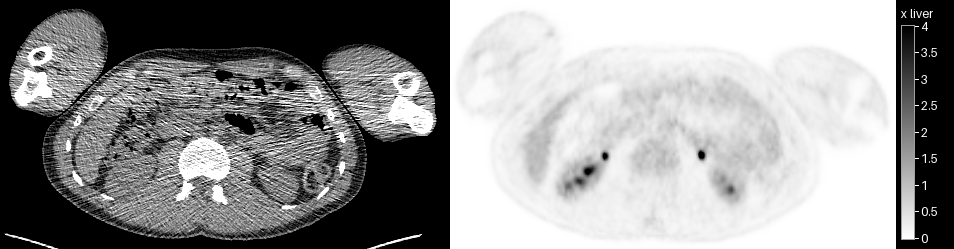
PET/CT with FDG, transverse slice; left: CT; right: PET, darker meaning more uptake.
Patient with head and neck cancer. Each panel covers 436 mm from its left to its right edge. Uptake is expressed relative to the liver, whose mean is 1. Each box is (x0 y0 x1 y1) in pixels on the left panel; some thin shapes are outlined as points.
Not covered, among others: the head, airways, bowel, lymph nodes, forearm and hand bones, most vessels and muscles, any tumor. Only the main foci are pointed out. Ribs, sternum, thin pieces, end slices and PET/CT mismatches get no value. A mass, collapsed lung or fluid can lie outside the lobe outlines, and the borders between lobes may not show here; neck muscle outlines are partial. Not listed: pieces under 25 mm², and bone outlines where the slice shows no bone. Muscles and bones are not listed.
Abdomen.
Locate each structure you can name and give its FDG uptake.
[{"structure": "left kidney", "location": "(256 167 297 201)", "uptake": "mean uptake 1.4 times the liver's"}, {"structure": "right kidney", "location": "(104 156 154 195)", "uptake": "mean uptake 1.9 times the liver's"}, {"structure": "liver", "location": "(75 89 131 183)", "uptake": "here 0.9 times the whole liver's mean"}, {"structure": "aorta", "location": "(209 123 221 132)"}, {"structure": "inferior vena cava", "location": "(178 129 188 135)"}]
Increased uptake in or close to the left kidney lies at (277 186 283 193); peak uptake 2.9 times the liver's mean. On PET there is increased uptake at (116 183 121 188), (124 165 146 185) and (152 152 158 160), in or next to the right kidney (highest among them: peak above 4 times the liver's mean, the top of the scale).
Further areas of uptake in the abdomen or pelvis: (248 150 254 159); peak above 4 times the liver's mean, the top of the scale.